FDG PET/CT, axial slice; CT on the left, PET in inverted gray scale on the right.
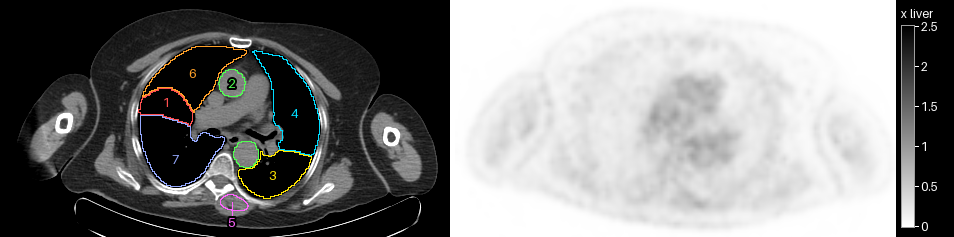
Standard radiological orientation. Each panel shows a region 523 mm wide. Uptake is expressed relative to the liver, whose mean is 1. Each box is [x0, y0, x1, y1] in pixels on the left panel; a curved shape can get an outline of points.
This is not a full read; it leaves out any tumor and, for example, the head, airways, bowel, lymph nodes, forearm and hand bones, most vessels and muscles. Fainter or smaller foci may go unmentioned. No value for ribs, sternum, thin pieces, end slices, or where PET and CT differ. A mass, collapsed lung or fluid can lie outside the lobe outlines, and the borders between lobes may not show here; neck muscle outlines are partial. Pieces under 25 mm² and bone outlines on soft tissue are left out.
Thoracic level.
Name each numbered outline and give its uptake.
1: middle lobe of the right lung
2: aorta, about 0.7 x liver
3: lower lobe of the left lung, about 0.3 x liver
4: upper lobe of the left lung, about 0.2 x liver
5: left paraspinal muscles, about 0.5 x liver
6: upper lobe of the right lung, about 0.2 x liver
7: lower lobe of the right lung, about 0.3 x liver
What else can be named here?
Pulmonary artery: [199, 75, 266, 127] and [269, 142, 276, 152]; about 0.7 x liver
Right paraspinal muscles: [187, 189, 212, 203]; about 0.4 x liver
Left humerus: [383, 127, 399, 145]; about 0.3 x liver
Right humerus: [56, 113, 72, 133]; about 0.3 x liver
Left scapula: [304, 183, 333, 203]
Right scapula: [118, 168, 139, 188]
Sternum: [229, 37, 251, 47]
Vertebrae (parts of two levels): [209, 153, 233, 178] and [206, 181, 214, 186] and [206, 184, 232, 198] and [224, 184, 232, 188]; about 0.5 x liver
Right ribs: [144, 60, 165, 80] and [131, 102, 137, 122] and [131, 132, 141, 156] and outline 143,167 155,180 170,188 191,185 207,172 208,177 203,183 186,193 173,193 155,186 142,171
Left ribs: [296, 66, 313, 89] and [318, 104, 325, 128] and [307, 139, 322, 178] and outline 235,177 238,186 256,200 265,201 278,198 289,192 291,194 276,204 251,204 235,188 233,183